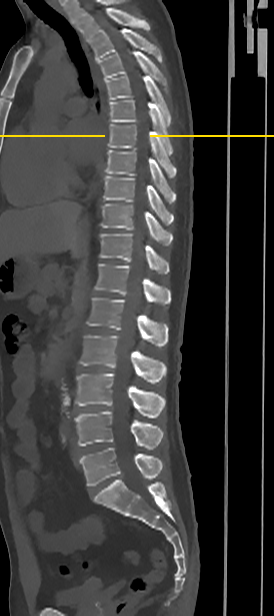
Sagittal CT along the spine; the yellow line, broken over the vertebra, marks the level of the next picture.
The line crosses the T7 vertebral body.
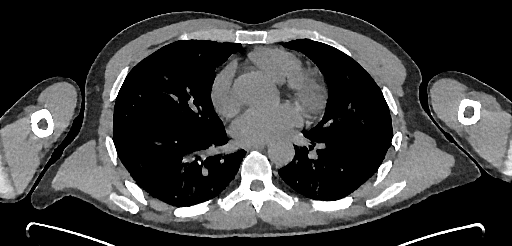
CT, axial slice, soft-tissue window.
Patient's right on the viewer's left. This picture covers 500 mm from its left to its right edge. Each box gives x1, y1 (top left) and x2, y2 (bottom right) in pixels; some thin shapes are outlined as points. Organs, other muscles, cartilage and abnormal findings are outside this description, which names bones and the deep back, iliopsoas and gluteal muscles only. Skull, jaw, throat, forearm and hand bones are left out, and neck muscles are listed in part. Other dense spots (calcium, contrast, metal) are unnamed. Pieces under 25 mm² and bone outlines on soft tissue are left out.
Part of T6: x1=253 y1=202 x2=261 y2=211. T7: outline 253,152 260,153 269,162 272,186 292,199 291,207 285,207 272,198 260,201 242,198 229,209 221,206 222,201 241,186 242,162. Left rib 3 at x1=312 y1=33 x2=350 y2=55. The left rib 4 is at x1=383 y1=87 x2=396 y2=113. Left rib 5: x1=392 y1=131 x2=400 y2=149. The left rib 6 is at x1=375 y1=160 x2=391 y2=184. Left rib 7: x1=307 y1=197 x2=351 y2=210. Right rib 4: x1=111 y1=67 x2=128 y2=99. The right rib 5 is at x1=106 y1=136 x2=116 y2=164. Right rib 6: x1=126 y1=181 x2=146 y2=204. Right rib 7: x1=174 y1=199 x2=221 y2=216. Sternum: x1=234 y1=31 x2=267 y2=43. Left humerus at x1=457 y1=98 x2=479 y2=125. Right humerus: x1=30 y1=109 x2=52 y2=137. Left scapula at outline 398,182 404,182 404,186 397,194 380,203 368,206 368,199 375,198. Right scapula at x1=110 y1=195 x2=137 y2=212. The left paraspinal muscles are at x1=263 y1=202 x2=303 y2=223. Right paraspinal muscles at x1=211 y1=202 x2=253 y2=224.